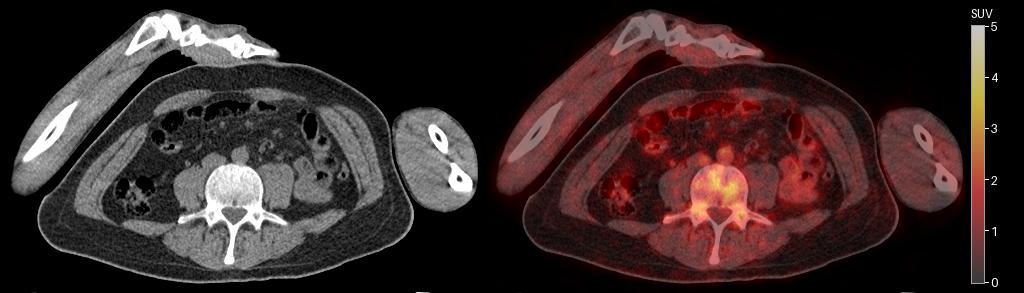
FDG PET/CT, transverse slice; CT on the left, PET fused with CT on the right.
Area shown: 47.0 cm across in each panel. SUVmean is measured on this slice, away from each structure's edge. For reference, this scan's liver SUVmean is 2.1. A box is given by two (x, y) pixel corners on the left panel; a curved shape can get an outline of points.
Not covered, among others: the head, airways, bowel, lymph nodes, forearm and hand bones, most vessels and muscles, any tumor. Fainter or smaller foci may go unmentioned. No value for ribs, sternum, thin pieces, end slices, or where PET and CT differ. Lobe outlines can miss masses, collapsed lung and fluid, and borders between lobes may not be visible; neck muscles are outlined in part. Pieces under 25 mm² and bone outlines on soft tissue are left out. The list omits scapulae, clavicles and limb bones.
Abdominal level.
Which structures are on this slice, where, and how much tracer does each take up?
| Structure | Location | Uptake |
|---|---|---|
| aorta | (230, 146)-(248, 162) | SUVmean 1.9, similar to the liver |
| inferior vena cava | (203, 152)-(225, 167) | SUVmean 1.4, below the liver |
| left deep back muscles | (238, 224)-(300, 265) | SUVmean 1.0 |
| right deep back muscles | (166, 224)-(226, 265) | SUVmean 0.9 |
| left psoas | (261, 164)-(291, 207) | SUVmean 0.8 |
| right psoas | (177, 168)-(205, 208) | SUVmean 0.9 |
| vertebra | outline (226, 164) (245, 166) (256, 172) (262, 184) (260, 207) (285, 221) (263, 219) (257, 228) (254, 223) (244, 220) (234, 235) (232, 262) (229, 264) (224, 262) (230, 242) (225, 220) (218, 219) (209, 225) (206, 218) (200, 216) (178, 222) (181, 217) (196, 214) (207, 207) (207, 180) (215, 169) | SUVmean 2.2 |